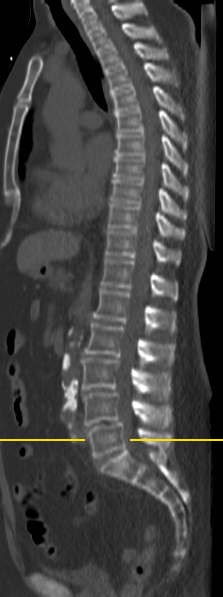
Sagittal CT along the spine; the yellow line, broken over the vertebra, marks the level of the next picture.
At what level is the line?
The slice is at L5.
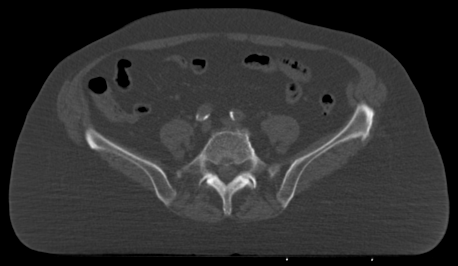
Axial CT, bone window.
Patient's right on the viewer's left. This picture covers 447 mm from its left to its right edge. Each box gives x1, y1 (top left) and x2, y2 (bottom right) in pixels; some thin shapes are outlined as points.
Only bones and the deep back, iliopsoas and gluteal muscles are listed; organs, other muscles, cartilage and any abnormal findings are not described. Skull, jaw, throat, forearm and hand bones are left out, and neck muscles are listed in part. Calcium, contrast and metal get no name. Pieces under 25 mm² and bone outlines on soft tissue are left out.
L5: x1=185 y1=131 x2=264 y2=172 and outline 209,174 225,184 241,175 253,187 244,186 233,193 230,211 226,214 218,191 206,186. Left iliac bone at outline 362,99 375,113 367,137 364,140 349,138 309,162 283,208 277,200 277,193 292,161 327,143 349,122. Right iliac bone: outline 89,126 112,143 161,167 176,192 170,205 166,206 157,197 151,179 141,168 113,152 91,148 85,138. The sacrum is at x1=268 y1=164 x2=279 y2=177. Left paraspinal muscles: x1=236 y1=192 x2=276 y2=220. The right paraspinal muscles are at x1=177 y1=184 x2=221 y2=220. The left gluteus medius is at outline 356,138 362,141 358,154 315,185 300,191 300,178 317,158. Right gluteus medius at outline 100,153 118,156 141,169 150,181 150,188 142,188 103,163. Left psoas muscle: x1=263 y1=115 x2=296 y2=145. Left iliacus muscle: x1=296 y1=149 x2=305 y2=155. The right psoas muscle is at x1=162 y1=119 x2=191 y2=151.